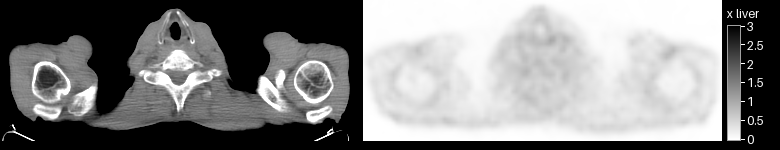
18F-FDG PET/CT, axial view; left: CT; right: PET, darker meaning more uptake.
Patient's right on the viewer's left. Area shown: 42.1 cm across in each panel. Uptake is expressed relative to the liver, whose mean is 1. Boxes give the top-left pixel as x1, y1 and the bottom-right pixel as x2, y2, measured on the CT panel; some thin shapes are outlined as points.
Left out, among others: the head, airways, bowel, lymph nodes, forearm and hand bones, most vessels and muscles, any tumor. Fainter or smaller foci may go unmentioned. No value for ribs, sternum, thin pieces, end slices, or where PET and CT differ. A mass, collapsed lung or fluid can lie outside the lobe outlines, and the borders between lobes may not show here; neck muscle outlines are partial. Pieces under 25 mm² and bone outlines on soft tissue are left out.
The slice passes through the thoracic inlet.
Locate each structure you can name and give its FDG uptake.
Left deep back muscles x1=185 y1=92 x2=206 y2=115: mean uptake 0.6 times the liver's. The right deep back muscles are at x1=149 y1=87 x2=172 y2=112, mean uptake 0.6 times the liver's. Left clavicle, x1=261 y1=78 x2=287 y2=110, mean uptake 0.4 times the liver's. Right clavicle, x1=70 y1=87 x2=94 y2=113, mean uptake 0.4 times the liver's. The left humerus is at x1=294 y1=61 x2=332 y2=103, mean uptake 0.2 times the liver's. Right humerus x1=32 y1=61 x2=69 y2=103: mean uptake 0.2 times the liver's. Left scapula: x1=307 y1=106 x2=330 y2=121 and x1=276 y1=72 x2=286 y2=94. Right scapula at x1=34 y1=98 x2=62 y2=117. The vertebrae (parts of three levels) are at x1=172 y1=50 x2=182 y2=55 and x1=152 y1=54 x2=202 y2=69 and outline 205,71 209,72 211,79 195,85 178,110 166,87 144,79 147,72 160,72 167,75 174,85 180,86 190,74, mean uptake 0.6 times the liver's. The right rib is at x1=140 y1=71 x2=146 y2=74. The left rib is at x1=212 y1=70 x2=218 y2=75.